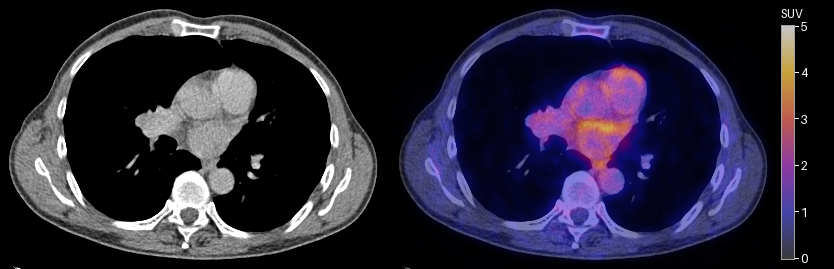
PET/CT with FDG, axial slice; CT on the left, PET fused with CT on the right.
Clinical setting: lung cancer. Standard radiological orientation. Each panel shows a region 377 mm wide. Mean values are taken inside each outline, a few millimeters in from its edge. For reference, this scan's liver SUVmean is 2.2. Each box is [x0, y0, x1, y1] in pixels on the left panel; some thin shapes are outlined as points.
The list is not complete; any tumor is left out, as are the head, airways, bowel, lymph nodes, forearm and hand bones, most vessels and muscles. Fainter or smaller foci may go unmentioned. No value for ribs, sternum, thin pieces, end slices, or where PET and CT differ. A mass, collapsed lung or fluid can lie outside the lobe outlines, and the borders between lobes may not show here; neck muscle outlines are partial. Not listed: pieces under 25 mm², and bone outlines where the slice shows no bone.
Thoracic level.
[{"structure": "left lower lobe", "location": "[213, 134, 329, 230]", "uptake": "SUVmean 0.3, well below the liver"}, {"structure": "right lower lobe", "location": "[66, 128, 200, 221]", "uptake": "SUVmean 0.4, well below the liver"}, {"structure": "right middle lobe", "location": "[106, 80, 162, 132]"}, {"structure": "left upper lobe", "location": "[223, 40, 329, 153]", "uptake": "SUVmean 0.4, well below the liver"}, {"structure": "right upper lobe", "location": "[64, 36, 228, 135]", "uptake": "SUVmean 0.3, well below the liver"}, {"structure": "left atrium", "location": "[187, 125, 226, 153]", "uptake": "SUVmean 2.4, similar to the liver"}, {"structure": "aorta", "location": "[178, 83, 217, 118] and [209, 168, 234, 195]", "uptake": "SUVmean 1.8, below the liver"}, {"structure": "junction of the right ventricular outflow tract and the main pulmonary artery", "location": "[216, 68, 254, 113]", "uptake": "SUVmean 2.0, similar to the liver"}, {"structure": "pulmonary artery", "location": "[147, 120, 166, 136]"}, {"structure": "left deep back muscles", "location": "[192, 231, 235, 250]", "uptake": "SUVmean 0.7"}, {"structure": "right deep back muscles", "location": "[146, 228, 179, 245]", "uptake": "SUVmean 1.0"}, {"structure": "left scapula", "location": "[319, 169, 350, 214]"}, {"structure": "right scapula", "location": "[35, 158, 72, 204]"}, {"structure": "sternum", "location": "[180, 22, 218, 37]"}, {"structure": "vertebrae (parts of two levels)", "location": "outline 187,173 197,174 203,180 206,198 194,181 184,182 180,186 180,201 191,202 199,207 186,205 179,210 182,222 170,221 176,201 173,198 173,186 178,177 and [195, 210, 208, 224] and [178, 226, 200, 239]"}, {"structure": "right ribs", "location": "[70, 54, 88, 75] and [58, 100, 65, 118] and [58, 137, 66, 158] and [67, 173, 85, 205] and outline 168,200 171,210 149,229 129,229 115,222 149,219 156,215"}, {"structure": "left ribs", "location": "[312, 71, 328, 95] and [330, 125, 337, 147] and [321, 165, 332, 192] and [286, 203, 311, 232] and outline 211,203 224,223 245,235 243,237 225,235 207,213"}]